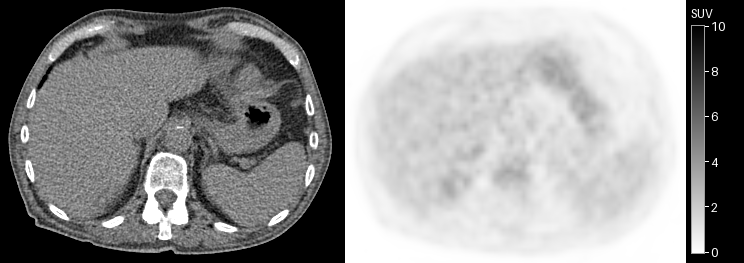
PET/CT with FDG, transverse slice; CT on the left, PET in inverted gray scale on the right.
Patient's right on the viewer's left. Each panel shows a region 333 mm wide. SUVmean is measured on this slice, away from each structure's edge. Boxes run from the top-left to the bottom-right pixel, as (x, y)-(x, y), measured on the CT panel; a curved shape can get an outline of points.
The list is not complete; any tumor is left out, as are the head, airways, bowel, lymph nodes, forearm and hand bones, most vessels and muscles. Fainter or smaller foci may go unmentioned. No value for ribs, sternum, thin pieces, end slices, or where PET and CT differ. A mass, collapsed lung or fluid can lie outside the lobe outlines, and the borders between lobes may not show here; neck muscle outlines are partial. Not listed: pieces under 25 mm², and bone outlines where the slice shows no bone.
Abdominal level.
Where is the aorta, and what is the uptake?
At (164, 124)-(191, 151); SUVmean 1.4, below the liver.
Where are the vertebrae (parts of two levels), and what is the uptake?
At (143, 154)-(187, 222) and (149, 208)-(180, 239); SUVmean 2.4.
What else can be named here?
Right ribs: (27, 90)-(34, 108) and (21, 126)-(26, 142) and (26, 161)-(33, 182) and (50, 206)-(68, 220) and (104, 217)-(123, 226)
Right deep back muscles: (111, 218)-(156, 240); SUVmean 0.8
Inferior vena cava: (135, 120)-(154, 137); SUVmean 1.6, below the liver
Left deep back muscles: (174, 218)-(225, 245); SUVmean 0.8
Liver: (29, 47)-(206, 216); SUVmean 1.9
Left ribs: (291, 55)-(297, 68) and (306, 95)-(313, 114) and (311, 134)-(317, 148) and (306, 166)-(313, 186) and (268, 211)-(287, 225) and (215, 223)-(236, 231)
Left adrenal gland: (203, 147)-(206, 166)
Myocardium: (244, 72)-(256, 82)
Spleen: (201, 143)-(305, 225); SUVmean 1.7, similar to the liver
Stomach: (206, 97)-(280, 154); SUVmean 1.8, similar to the liver